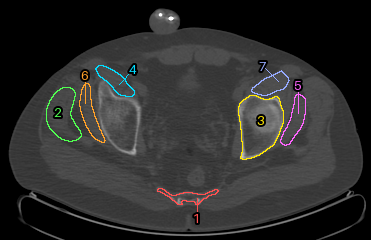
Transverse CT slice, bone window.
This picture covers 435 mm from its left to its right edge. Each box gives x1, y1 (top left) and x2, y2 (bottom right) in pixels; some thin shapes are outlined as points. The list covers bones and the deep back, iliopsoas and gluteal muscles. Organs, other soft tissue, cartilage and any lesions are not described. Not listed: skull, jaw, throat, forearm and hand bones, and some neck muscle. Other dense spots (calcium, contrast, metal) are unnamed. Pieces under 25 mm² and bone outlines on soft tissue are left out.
The slice passes through the pelvis.
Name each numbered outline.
1: sacrum
2: right gluteus medius
3: left ilium and acetabulum
4: right iliopsoas
5: left gluteus minimus
6: right gluteus minimus
7: left iliopsoas
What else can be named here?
Right ilium and acetabulum: x1=98 y1=80 x2=140 y2=154
Left femur: x1=262 y1=114 x2=267 y2=119
Left gluteus maximus: outline 323,145 328,147 332,157 332,166 326,175 302,184 261,193 232,207 216,209 208,205 210,199 235,181 254,172 293,163
Right gluteus maximus: outline 48,140 54,140 132,174 161,196 164,206 158,209 149,208 110,191 61,176 50,168 44,158 43,146
Left gluteus medius: x1=294 y1=95 x2=329 y2=155